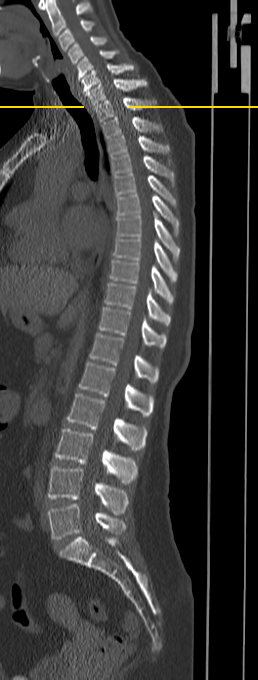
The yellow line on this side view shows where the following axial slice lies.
Level: T1.
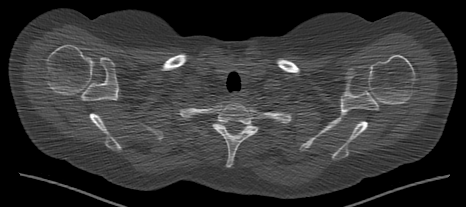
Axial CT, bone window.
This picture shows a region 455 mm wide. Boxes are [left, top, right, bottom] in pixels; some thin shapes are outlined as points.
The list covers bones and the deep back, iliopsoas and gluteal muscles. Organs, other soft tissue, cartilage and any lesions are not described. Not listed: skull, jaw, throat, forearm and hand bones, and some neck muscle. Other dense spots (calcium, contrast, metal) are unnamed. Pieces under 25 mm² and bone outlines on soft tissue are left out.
T1: outline 234,103 246,108 250,124 258,130 239,143 232,165 227,167 227,141 213,125 220,122 217,117 222,109. The left rib 1 is at [253, 111, 290, 123]. The right rib 1 is at [179, 105, 219, 117]. The left clavicle is at [277, 59, 299, 74]. The right clavicle is at [160, 54, 188, 71]. The left humerus is at [367, 55, 415, 104]. Right humerus: [47, 44, 93, 95]. Left scapula at outline 351,69 354,72 350,80 352,91 359,94 368,90 380,103 378,109 358,110 351,114 367,122 367,128 349,144 348,153 340,158 334,159 332,154 350,131 346,123 327,129 316,136 309,147 302,148 303,143 341,115 340,98. The right scapula is at [79, 57, 118, 105] and outline 91,113 103,116 106,127 120,145 120,150 112,149 105,143 105,135 89,118. Left paraspinal muscles: [239, 138, 267, 164]. Right paraspinal muscles at [196, 134, 226, 159].